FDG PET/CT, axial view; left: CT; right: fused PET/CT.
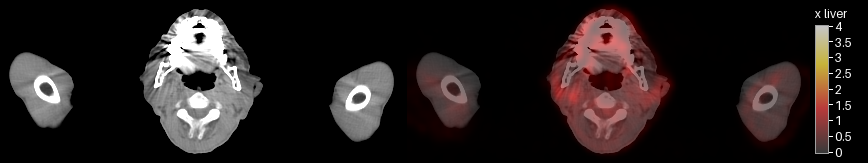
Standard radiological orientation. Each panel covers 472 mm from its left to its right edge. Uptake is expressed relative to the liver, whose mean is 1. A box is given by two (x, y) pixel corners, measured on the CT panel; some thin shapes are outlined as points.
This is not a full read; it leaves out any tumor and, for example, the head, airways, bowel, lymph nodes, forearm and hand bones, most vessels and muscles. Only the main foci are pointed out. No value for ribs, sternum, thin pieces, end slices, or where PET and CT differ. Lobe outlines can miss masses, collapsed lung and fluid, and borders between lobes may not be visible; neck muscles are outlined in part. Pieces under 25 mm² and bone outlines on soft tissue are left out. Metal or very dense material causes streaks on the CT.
Level of the upper cervical spine.
Outlined structures:
- Left humerus: (346, 84)-(370, 110); mean uptake 0.3 times the liver's
- Right humerus: (34, 74)-(59, 102); mean uptake 0.3 times the liver's
- Cervical vertebra: (189, 93)-(207, 107) and (216, 102)-(220, 108) and outline (183, 110) (197, 122) (210, 111) (217, 112) (218, 115) (203, 125) (200, 131) (202, 136) (199, 138) (200, 129) (198, 127) (193, 129) (190, 136) (192, 127) (179, 116)